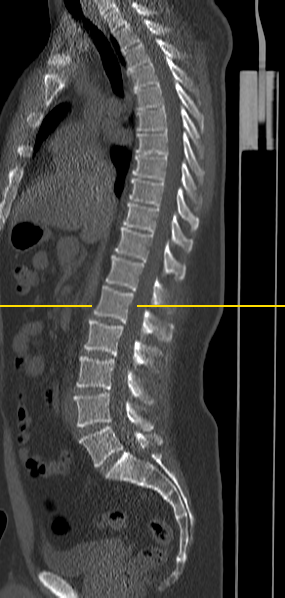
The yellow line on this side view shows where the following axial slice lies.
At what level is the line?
Level: L1.
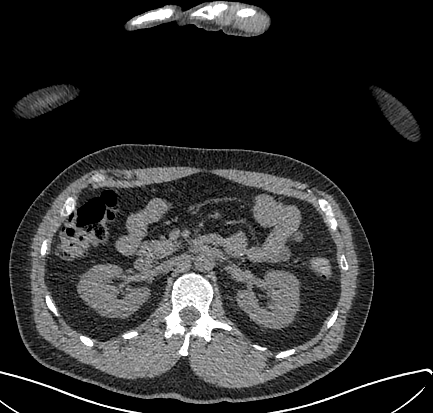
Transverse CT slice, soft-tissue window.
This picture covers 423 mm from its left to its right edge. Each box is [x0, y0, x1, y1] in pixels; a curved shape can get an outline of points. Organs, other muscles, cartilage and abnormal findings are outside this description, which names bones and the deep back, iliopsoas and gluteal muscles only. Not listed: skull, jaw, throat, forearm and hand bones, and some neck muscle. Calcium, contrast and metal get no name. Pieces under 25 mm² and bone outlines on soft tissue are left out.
Anatomy:
- Part of T12: [173, 324, 202, 354]
- L1 vertebra: [166, 274, 229, 340]
- Left 9th rib: [341, 255, 346, 270]
- Left 10th rib: [327, 312, 337, 327]
- Left 11th rib: [277, 349, 293, 357]
- Left 12th rib: [253, 345, 265, 350]
- Right 8th rib: [61, 198, 72, 214]
- Right 9th rib: [41, 241, 45, 254]
- Right 10th rib: [46, 297, 57, 316]
- Right 11th rib: [81, 337, 92, 345]
- Right 12th rib: [124, 332, 137, 337]
- Left deep back muscles: [192, 331, 262, 384]
- Right deep back muscles: [96, 331, 179, 374]
- Left psoas: [215, 300, 220, 311]
- Right psoas: [160, 297, 168, 313]